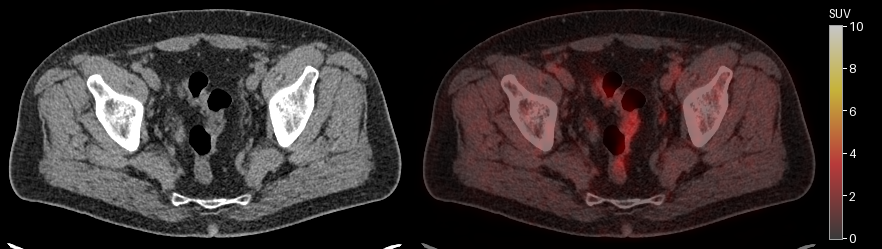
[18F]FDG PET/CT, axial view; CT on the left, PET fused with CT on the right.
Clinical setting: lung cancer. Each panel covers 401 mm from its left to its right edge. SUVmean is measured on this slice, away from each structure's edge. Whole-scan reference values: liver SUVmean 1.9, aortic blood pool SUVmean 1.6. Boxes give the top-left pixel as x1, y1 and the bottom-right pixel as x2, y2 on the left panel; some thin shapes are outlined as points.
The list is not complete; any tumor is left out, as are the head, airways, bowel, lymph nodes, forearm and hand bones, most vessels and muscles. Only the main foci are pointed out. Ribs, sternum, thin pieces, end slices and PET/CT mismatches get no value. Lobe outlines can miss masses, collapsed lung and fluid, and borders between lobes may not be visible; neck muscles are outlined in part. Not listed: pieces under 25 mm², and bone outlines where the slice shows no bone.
The slice passes through the pelvis.
[{"structure": "left external iliac artery", "location": "x1=255 y1=61 x2=265 y2=73"}, {"structure": "right external iliac artery", "location": "x1=130 y1=61 x2=142 y2=71"}, {"structure": "left external iliac vein", "location": "x1=246 y1=72 x2=259 y2=89"}, {"structure": "right iliac vein", "location": "x1=141 y1=69 x2=160 y2=89"}, {"structure": "left gluteus maximus", "location": "x1=249 y1=147 x2=369 y2=216", "uptake": "mean SUV 0.7"}, {"structure": "right gluteus maximus", "location": "x1=43 y1=150 x2=174 y2=219", "uptake": "mean SUV 0.7"}, {"structure": "left gluteus medius", "location": "x1=294 y1=72 x2=363 y2=162", "uptake": "mean SUV 0.9"}, {"structure": "right gluteus medius", "location": "x1=40 y1=89 x2=89 y2=159", "uptake": "mean SUV 1.0"}, {"structure": "left gluteus minimus", "location": "outline 324,69 331,69 336,74 328,111 316,133 306,139 304,132 317,106", "uptake": "mean SUV 1.1"}, {"structure": "right gluteus minimus", "location": "outline 75,78 82,83 89,111 111,138 112,145 93,139 75,113 67,91 70,81", "uptake": "mean SUV 1.0"}, {"structure": "left iliopsoas muscle", "location": "x1=263 y1=46 x2=319 y2=93", "uptake": "mean SUV 0.9"}, {"structure": "right iliopsoas muscle", "location": "x1=81 y1=58 x2=143 y2=97", "uptake": "mean SUV 0.9"}, {"structure": "left iliac bone", "location": "x1=270 y1=66 x2=318 y2=147", "uptake": "mean SUV 1.3"}, {"structure": "right iliac bone", "location": "x1=87 y1=74 x2=143 y2=150", "uptake": "mean SUV 1.2"}, {"structure": "sacrum", "location": "x1=171 y1=194 x2=250 y2=208"}]